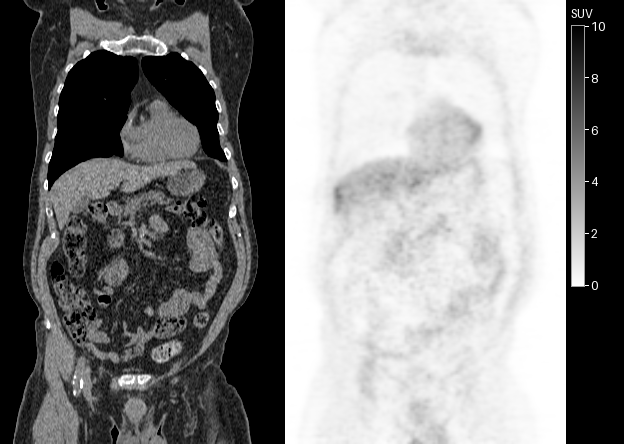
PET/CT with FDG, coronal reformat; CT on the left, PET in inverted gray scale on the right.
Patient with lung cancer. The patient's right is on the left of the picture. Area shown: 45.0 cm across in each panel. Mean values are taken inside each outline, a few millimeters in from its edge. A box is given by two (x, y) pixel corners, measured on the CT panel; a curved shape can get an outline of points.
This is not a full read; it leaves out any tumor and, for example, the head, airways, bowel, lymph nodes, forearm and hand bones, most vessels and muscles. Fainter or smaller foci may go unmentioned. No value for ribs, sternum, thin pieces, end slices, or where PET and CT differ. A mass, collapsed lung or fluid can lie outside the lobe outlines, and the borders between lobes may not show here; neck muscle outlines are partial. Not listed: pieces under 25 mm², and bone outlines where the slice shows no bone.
The plane lies in the middle of the trunk.
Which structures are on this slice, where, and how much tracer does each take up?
Structures:
Gallbladder: (71, 197)-(88, 213); SUVmean 1.9, below the liver
Liver: outline (92, 157) (121, 159) (132, 165) (158, 165) (159, 163) (171, 163) (172, 161) (185, 162) (172, 173) (157, 175) (139, 188) (129, 192) (122, 190) (122, 182) (119, 181) (108, 185) (107, 196) (102, 198) (82, 196) (70, 208) (68, 216) (60, 229) (53, 207) (53, 204) (57, 201) (57, 195) (54, 192) (56, 187) (52, 185) (63, 172); SUVmean 2.6
Right lower lobe: outline (73, 146) (94, 146) (113, 153) (107, 156) (98, 154) (97, 156) (89, 156) (79, 160) (69, 168) (61, 171) (48, 186) (47, 172) (51, 157) (56, 157); SUVmean 0.6, well below the liver
Right middle lobe: (52, 111)-(126, 156); SUVmean 0.4, well below the liver
Left upper lobe: (142, 52)-(225, 160); SUVmean 0.3, well below the liver
Right upper lobe: (57, 51)-(136, 115); SUVmean 0.4, well below the liver
Pancreas: (119, 191)-(170, 216); SUVmean 1.4, below the liver
Stomach: (167, 163)-(204, 196); SUVmean 1.3, below the liver
Myocardium: outline (173, 114) (187, 118) (199, 129) (201, 143) (197, 151) (190, 156) (166, 156) (159, 147) (160, 127); SUVmean 2.0, below the liver
Right atrium: (118, 111)-(138, 158); SUVmean 1.4, below the liver
Left ventricle: (167, 122)-(194, 153); SUVmean 2.4, similar to the liver
Right ventricle: (139, 101)-(173, 160); SUVmean 1.9, below the liver
Right external iliac or femoral artery: (73, 356)-(85, 385); SUVmean 1.8, below the liver
Right femoral vein: (83, 367)-(91, 389)
Portal and splenic vein: (109, 184)-(118, 188)
Right iliopsoas: (53, 332)-(74, 377); SUVmean 0.7
Left pubic bone near the pubic tubercle: (137, 375)-(150, 385)
Right pubic bone near the pubic tubercle: (118, 375)-(133, 385)
Right ilium: (45, 318)-(49, 327)
Sternum: (121, 36)-(157, 53)
Right ribs: (83, 51)-(88, 57) and (65, 64)-(72, 72) and (57, 84)-(62, 93) and (54, 107)-(58, 115) and (52, 129)-(56, 138) and (45, 152)-(51, 162) and (43, 180)-(47, 188) and (46, 208)-(51, 214) and (52, 232)-(54, 237)
Left ribs: (181, 52)-(187, 59) and (200, 67)-(205, 74) and (209, 81)-(215, 87) and (216, 101)-(220, 111) and (217, 124)-(222, 134) and (224, 148)-(229, 158) and (232, 176)-(236, 186) and (230, 206)-(235, 216)